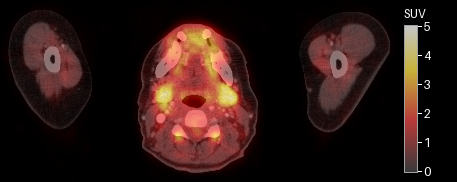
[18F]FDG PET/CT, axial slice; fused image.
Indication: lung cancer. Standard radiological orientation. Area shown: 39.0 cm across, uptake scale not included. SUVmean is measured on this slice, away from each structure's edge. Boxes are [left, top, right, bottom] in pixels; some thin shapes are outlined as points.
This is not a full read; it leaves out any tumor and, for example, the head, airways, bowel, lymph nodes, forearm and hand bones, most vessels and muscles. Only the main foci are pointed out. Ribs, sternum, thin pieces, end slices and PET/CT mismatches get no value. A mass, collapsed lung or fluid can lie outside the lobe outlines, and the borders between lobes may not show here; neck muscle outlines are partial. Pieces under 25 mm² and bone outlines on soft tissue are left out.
Level of the middle cervical spine.
Structures:
Left humerus: [330, 51, 346, 78]; SUVmean 0.4
Right humerus: [44, 46, 59, 73]; SUVmean 0.3
Cervical vertebrae (parts of two levels): [186, 111, 206, 125] and [210, 125, 218, 130] and [172, 129, 185, 136] and [207, 129, 218, 136]
A focus of increased uptake lies at the level of the middle of the neck, left of the midline, in front of the spine, at [222, 87, 235, 102]; peak SUV 4.3 in this picture. A focus of increased uptake lies at the level of the middle of the neck, right of the midline, in front of the spine, at [159, 90, 169, 101]; peak SUV 4.3 in this picture.